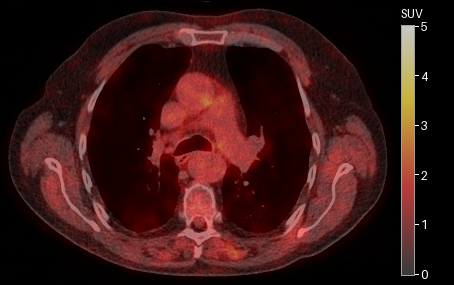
[18F]FDG PET/CT, axial view; fused image.
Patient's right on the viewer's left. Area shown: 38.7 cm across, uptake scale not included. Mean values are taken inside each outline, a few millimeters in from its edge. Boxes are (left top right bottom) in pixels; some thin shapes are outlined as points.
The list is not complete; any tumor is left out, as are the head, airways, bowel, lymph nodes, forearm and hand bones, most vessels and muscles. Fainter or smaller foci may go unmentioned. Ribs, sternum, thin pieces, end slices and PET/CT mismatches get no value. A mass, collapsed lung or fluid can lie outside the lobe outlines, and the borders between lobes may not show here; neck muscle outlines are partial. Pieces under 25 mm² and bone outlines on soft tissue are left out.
Thoracic level.
Left lower lobe (223 166 253 222): SUVmean about 0.7. Right lower lobe: outline 177,194 173,212 162,225 142,232 132,230 156,225 167,205. Left upper lobe (227 48 311 233): SUVmean about 0.4. Right upper lobe (87 45 190 228): SUVmean about 0.4. Aorta (177 74 214 110) and (187 152 226 181): SUVmean about 1.8. Pulmonary artery (197 92 253 167): SUVmean about 1.6. Left deep back muscles, (204 239 239 259), SUVmean about 1.6. Right deep back muscles, (158 239 193 259), SUVmean about 1.2. Left scapula at outline 344,163 349,164 351,168 337,179 331,206 313,227 298,236 300,229 312,225 328,207 332,199 332,183 335,174. Right scapula at outline 47,158 53,158 60,164 64,190 70,202 86,218 94,222 98,230 69,205 62,192 59,176 48,166 45,161. Sternum at (188 29 226 44). The vertebrae (parts of two levels) are at (177 183 222 244) and (195 246 200 256), SUVmean about 1.6. Right ribs: (87 82 103 110) and (79 135 85 159) and (83 169 91 192) and (93 199 109 228). Left ribs at (298 82 308 115) and (312 132 319 153) and (308 164 315 188) and (284 205 303 233) and (216 213 220 221).